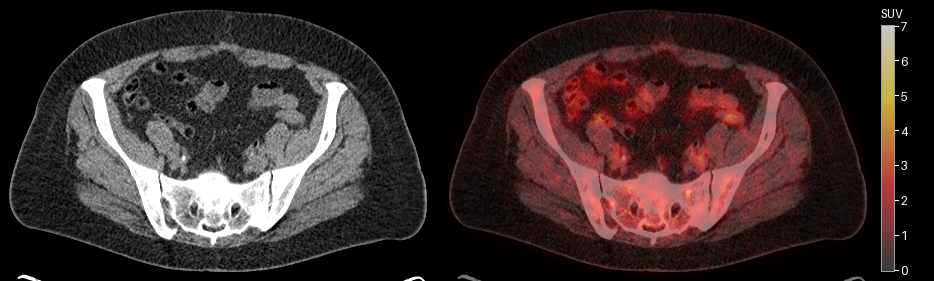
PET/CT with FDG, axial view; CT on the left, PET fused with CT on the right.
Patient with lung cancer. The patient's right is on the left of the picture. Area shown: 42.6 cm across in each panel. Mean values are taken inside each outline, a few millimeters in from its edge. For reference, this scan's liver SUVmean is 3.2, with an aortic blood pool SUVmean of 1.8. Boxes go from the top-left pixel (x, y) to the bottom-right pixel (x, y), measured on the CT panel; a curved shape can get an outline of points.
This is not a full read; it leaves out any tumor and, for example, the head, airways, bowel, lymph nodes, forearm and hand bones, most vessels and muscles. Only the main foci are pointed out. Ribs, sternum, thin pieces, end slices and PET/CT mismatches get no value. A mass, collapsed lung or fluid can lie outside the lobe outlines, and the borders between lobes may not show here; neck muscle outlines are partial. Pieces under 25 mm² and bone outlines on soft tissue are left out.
Pelvic level.
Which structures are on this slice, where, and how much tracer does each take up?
On this slice:
- Left iliac artery: (259, 145) to (264, 153)
- Right iliac artery: (173, 142) to (178, 150)
- Left iliac vein: (253, 154) to (267, 167)
- Right iliac vein: (168, 150) to (178, 163)
- Left deep back muscles: (222, 238) to (238, 244)
- Right deep back muscles: (184, 233) to (207, 246)
- Left gluteus maximus: outline (347, 187) (360, 190) (357, 203) (287, 237) (275, 237) (275, 231) (296, 211); SUVmean about 0.8
- Right gluteus maximus: outline (81, 182) (132, 208) (146, 222) (146, 232) (131, 229) (85, 204) (76, 193) (76, 185); SUVmean about 0.8
- Left gluteus medius: outline (353, 105) (363, 113) (366, 122) (367, 152) (360, 169) (343, 183) (295, 203) (296, 193) (305, 179) (344, 144) (348, 110); SUVmean about 1.1
- Right gluteus medius: outline (73, 114) (83, 119) (95, 146) (129, 176) (137, 188) (137, 201) (121, 197) (103, 184) (85, 177) (79, 170) (76, 164) (78, 144) (70, 121); SUVmean about 1.1
- Left gluteus minimus: outline (344, 99) (347, 115) (343, 140) (331, 157) (318, 161) (332, 143) (339, 104); SUVmean about 1.3
- Right gluteus minimus: outline (84, 98) (89, 99) (92, 105) (93, 123) (115, 153) (105, 150) (91, 137) (82, 101)
- Left iliopsoas: (264, 94) to (329, 166); SUVmean about 1.1
- Right iliopsoas: (108, 107) to (174, 167); SUVmean about 1.4
- Left ilium: outline (330, 82) (340, 82) (346, 87) (335, 110) (331, 143) (304, 170) (281, 217) (262, 230) (258, 226) (259, 219) (271, 200) (273, 171) (297, 164) (321, 138) (330, 109) (327, 89); SUVmean about 1.9
- Right ilium: outline (91, 78) (104, 81) (104, 104) (115, 140) (131, 159) (157, 171) (164, 224) (174, 230) (170, 238) (159, 235) (151, 224) (127, 162) (99, 130) (93, 99) (82, 87); SUVmean about 1.8
- Sacrum: (161, 173) to (269, 244); SUVmean about 2.1